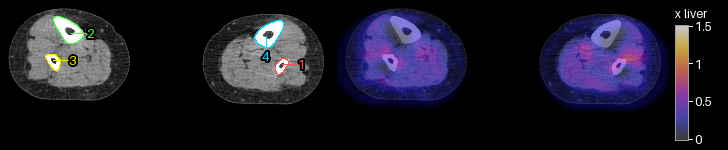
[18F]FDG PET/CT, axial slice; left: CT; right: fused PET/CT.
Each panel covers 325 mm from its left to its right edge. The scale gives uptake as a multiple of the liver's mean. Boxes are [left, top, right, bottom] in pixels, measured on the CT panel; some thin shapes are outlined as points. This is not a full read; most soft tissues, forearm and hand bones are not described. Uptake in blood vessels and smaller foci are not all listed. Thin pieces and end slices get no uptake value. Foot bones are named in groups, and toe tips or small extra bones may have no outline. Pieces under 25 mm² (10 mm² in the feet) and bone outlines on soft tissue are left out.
The slice passes through the lower legs.
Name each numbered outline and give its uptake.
1: left fibula
2: right tibia, mean uptake 0.2 times the liver's
3: right fibula
4: left tibia, mean uptake 0.2 times the liver's